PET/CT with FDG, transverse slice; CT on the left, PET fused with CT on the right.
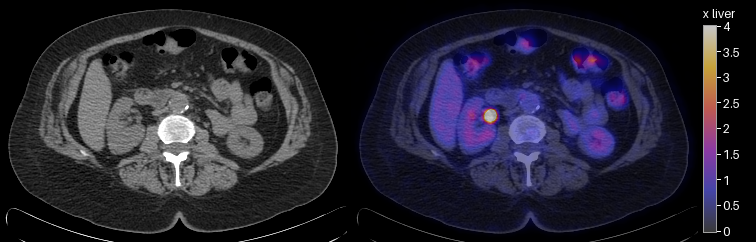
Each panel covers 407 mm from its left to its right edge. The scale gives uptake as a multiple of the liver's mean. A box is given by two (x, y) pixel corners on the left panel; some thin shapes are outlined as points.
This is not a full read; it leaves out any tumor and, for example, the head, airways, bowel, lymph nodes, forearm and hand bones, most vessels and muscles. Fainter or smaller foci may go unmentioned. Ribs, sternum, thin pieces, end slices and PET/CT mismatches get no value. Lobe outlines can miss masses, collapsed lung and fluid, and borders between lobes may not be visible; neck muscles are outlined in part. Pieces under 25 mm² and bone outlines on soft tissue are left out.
The slice passes through the abdomen.
Left kidney (227, 126)-(263, 157): mean uptake 1.0 times the liver's. Right kidney, (106, 97)-(144, 153), mean uptake 1.2 times the liver's. The liver is at (77, 60)-(111, 150), here 1.0 times the whole liver's mean. Aorta (168, 94)-(187, 112): mean uptake 0.8 times the liver's. Inferior vena cava at (154, 107)-(163, 114). Left deep back muscles (182, 160)-(233, 194): mean uptake 0.3 times the liver's. The right deep back muscles are at (122, 163)-(173, 193), mean uptake 0.3 times the liver's. Left psoas, (196, 128)-(214, 153), mean uptake 0.3 times the liver's. Right psoas (141, 126)-(157, 152): mean uptake 0.4 times the liver's. The vertebra is at (158, 116)-(193, 143) and outline (164, 153) (174, 156) (187, 153) (185, 158) (178, 164) (177, 176) (179, 184) (177, 185) (175, 165) (167, 160).
Increased uptake in or close to the right kidney lies at (132, 108)-(146, 123); peak above 4 times the liver's mean, the top of the scale.